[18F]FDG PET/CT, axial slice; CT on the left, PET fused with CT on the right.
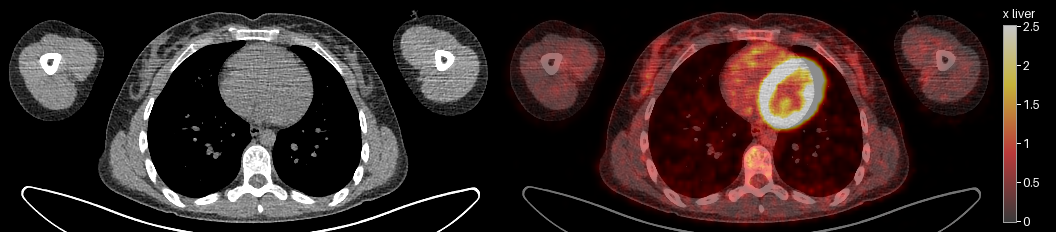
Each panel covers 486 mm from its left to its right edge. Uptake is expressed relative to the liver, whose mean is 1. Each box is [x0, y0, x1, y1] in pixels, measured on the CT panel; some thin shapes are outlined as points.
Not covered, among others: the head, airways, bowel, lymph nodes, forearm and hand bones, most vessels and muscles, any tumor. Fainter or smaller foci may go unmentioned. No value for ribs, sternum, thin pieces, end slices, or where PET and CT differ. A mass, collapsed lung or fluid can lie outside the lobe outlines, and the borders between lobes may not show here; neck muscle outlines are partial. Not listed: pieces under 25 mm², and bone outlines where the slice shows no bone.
The slice passes through the chest.
The left lower lobe is at [273, 109, 361, 195], mean uptake 0.3 times the liver's. Right lower lobe [148, 100, 250, 197]: mean uptake 0.3 times the liver's. Right middle lobe [158, 40, 244, 105]: mean uptake 0.2 times the liver's. Left upper lobe [291, 46, 355, 116]: mean uptake 0.8 times the liver's. Myocardium, outline 293,65 305,68 311,75 314,95 311,106 300,120 283,124 279,119 294,115 306,101 306,78 302,74 292,74 269,87 262,100 258,90 270,75, over 2.5 x liver, where the scale ends. The left atrium is at [256, 102, 278, 121], over 2.5 x liver, where the scale ends. Right atrium [219, 71, 257, 117]: mean uptake 0.8 times the liver's. Left ventricle [263, 75, 306, 118]: mean uptake 1.2 times the liver's. Right ventricle [232, 44, 297, 90]: mean uptake 1.1 times the liver's. Aorta [259, 130, 276, 146]: mean uptake 0.8 times the liver's. Left deep back muscles, [263, 195, 298, 214], mean uptake 0.3 times the liver's. Right deep back muscles, [216, 195, 255, 214], mean uptake 0.3 times the liver's. Left humerus, [435, 50, 453, 70], mean uptake 0.3 times the liver's. Right humerus [40, 53, 61, 74]: mean uptake 0.3 times the liver's. Sternum: [236, 29, 273, 40]. The vertebrae (parts of two levels) are at outline 253,145 265,148 269,156 269,178 272,184 285,190 285,198 267,191 262,195 244,192 230,200 227,195 230,190 244,183 244,153 and [258, 205, 262, 211], mean uptake 1.1 times the liver's. The right ribs are at [170, 44, 194, 70] and [144, 99, 152, 118] and [139, 131, 146, 150] and [146, 161, 155, 181] and [164, 190, 185, 206] and [196, 194, 218, 203]. Left ribs: [313, 44, 342, 74] and [360, 111, 366, 132] and [361, 144, 368, 161] and [353, 167, 362, 184] and [329, 190, 346, 204] and [291, 192, 312, 203].